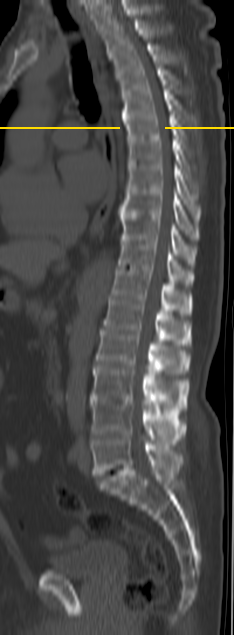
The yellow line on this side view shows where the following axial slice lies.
The slice is at T6.
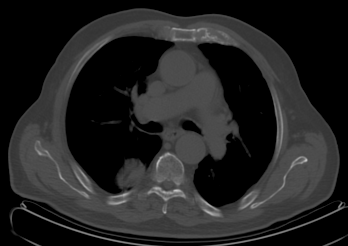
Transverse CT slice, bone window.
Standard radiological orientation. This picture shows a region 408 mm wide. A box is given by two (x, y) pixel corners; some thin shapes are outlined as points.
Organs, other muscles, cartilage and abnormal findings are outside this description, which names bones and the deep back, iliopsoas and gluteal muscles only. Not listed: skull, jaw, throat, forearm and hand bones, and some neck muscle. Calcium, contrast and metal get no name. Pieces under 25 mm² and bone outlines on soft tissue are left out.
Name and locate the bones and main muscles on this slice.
Part of T5: (162, 204)-(166, 213). The T6 vertebra is at (155, 153)-(183, 185) and outline (154, 186) (164, 191) (179, 189) (192, 202) (181, 196) (173, 196) (164, 200) (154, 192) (144, 197) (139, 196) (140, 193) (147, 192). Left 4th rib: (273, 93)-(282, 159). Left 5th rib at (239, 190)-(257, 209). The left 6th rib is at (196, 196)-(220, 216). Right 4th rib at outline (106, 39) (87, 59) (70, 82) (69, 80) (82, 57) (95, 45). Right 5th rib: (73, 166)-(93, 193). Right 6th rib at (108, 192)-(130, 204). Sternum at (170, 27)-(196, 40). Left scapula at outline (299, 156) (304, 156) (306, 161) (295, 164) (286, 174) (283, 186) (272, 196) (251, 208) (250, 206) (254, 202) (266, 199) (282, 185) (283, 178) (291, 163). Right scapula at outline (37, 141) (56, 162) (62, 177) (71, 186) (85, 192) (88, 197) (72, 188) (59, 176) (55, 163) (48, 156) (41, 155) (36, 151) (35, 143). Left deep back muscles: (169, 200)-(195, 218). The right deep back muscles are at (135, 196)-(161, 213).